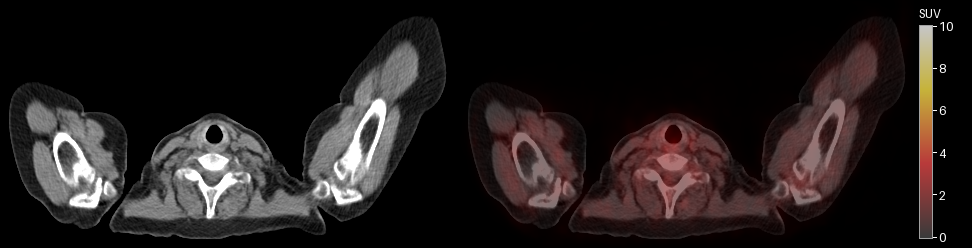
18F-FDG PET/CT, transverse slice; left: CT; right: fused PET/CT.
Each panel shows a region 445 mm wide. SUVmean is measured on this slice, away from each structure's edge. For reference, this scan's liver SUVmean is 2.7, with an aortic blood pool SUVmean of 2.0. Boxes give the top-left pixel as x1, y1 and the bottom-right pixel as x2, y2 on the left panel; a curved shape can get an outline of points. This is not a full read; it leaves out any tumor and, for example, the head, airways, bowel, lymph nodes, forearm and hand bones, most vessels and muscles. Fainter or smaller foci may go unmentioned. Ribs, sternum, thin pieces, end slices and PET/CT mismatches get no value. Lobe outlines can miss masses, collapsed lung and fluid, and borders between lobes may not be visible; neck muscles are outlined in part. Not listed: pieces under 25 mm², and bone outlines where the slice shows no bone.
The slice passes through the lower neck.
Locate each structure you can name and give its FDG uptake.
Anatomy and uptake:
- Right thyroid lobe: x1=195 y1=134 x2=201 y2=146
- Left deep back muscles (part): x1=217 y1=193 x2=242 y2=215; SUVmean 1.1
- Right deep back muscles (part): x1=177 y1=187 x2=201 y2=212; SUVmean 0.9
- Left clavicle: x1=314 y1=182 x2=330 y2=194
- Right clavicle: x1=103 y1=183 x2=114 y2=193
- Left humerus: x1=334 y1=98 x2=385 y2=186; SUVmean 0.7
- Right humerus: x1=53 y1=132 x2=95 y2=187; SUVmean 0.5
- Left scapula: x1=329 y1=174 x2=359 y2=204; SUVmean 1.1
- Right scapula: x1=71 y1=176 x2=102 y2=207; SUVmean 0.7
- Cervical vertebrae (parts of two levels): x1=199 y1=153 x2=227 y2=169 and outline 180,168 195,170 208,187 215,187 228,173 244,172 250,178 249,181 228,184 216,198 212,217 207,217 207,199 199,181 184,175 177,177; SUVmean 1.6